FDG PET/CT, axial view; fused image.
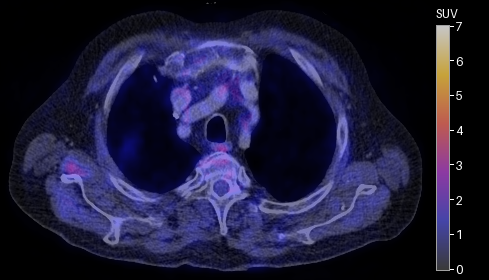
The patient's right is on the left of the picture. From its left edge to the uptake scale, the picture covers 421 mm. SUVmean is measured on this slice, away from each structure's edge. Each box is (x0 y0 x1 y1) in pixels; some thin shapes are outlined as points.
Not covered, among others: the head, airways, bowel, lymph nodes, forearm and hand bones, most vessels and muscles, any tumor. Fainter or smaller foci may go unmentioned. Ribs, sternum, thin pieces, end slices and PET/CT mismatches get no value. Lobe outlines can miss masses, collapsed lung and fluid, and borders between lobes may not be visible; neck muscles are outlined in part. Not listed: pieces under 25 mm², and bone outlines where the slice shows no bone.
The slice passes through the chest.
[{"structure": "left upper lobe", "location": "(246 57 335 200)", "uptake": "SUVmean 0.3"}, {"structure": "right upper lobe", "location": "(109 71 198 190)", "uptake": "SUVmean 0.4"}, {"structure": "left deep back muscles", "location": "(229 204 259 233)", "uptake": "SUVmean 0.9"}, {"structure": "right deep back muscles", "location": "(179 201 215 232)", "uptake": "SUVmean 0.9"}, {"structure": "left scapula", "location": "outline 361,184 373,185 375,189 369,194 358,195 353,207 345,214 313,228 310,232 312,242 306,243 301,239 298,230 328,221 341,212 342,203 343,208 347,209"}, {"structure": "right scapula", "location": "outline 63,174 78,175 86,197 105,213 121,218 135,216 140,220 123,220 117,241 106,241 104,238 110,231 110,221 85,199 77,182 64,182 61,179", "uptake": "SUVmean 1.0"}, {"structure": "sternum", "location": "(195 41 247 69)"}, {"structure": "vertebrae (parts of two levels)", "location": "(202 151 236 169) and outline 233,168 236,184 248,195 233,201 227,208 225,233 220,233 219,216 211,201 185,198 205,184 208,174", "uptake": "SUVmean 1.0"}, {"structure": "right ribs", "location": "outline 140,56 135,69 127,74 119,84 115,95 111,96 106,115 105,101 109,88 120,70 127,67 132,59 and (177 169 201 193) and outline 111,176 155,200 143,201 128,197 114,184"}, {"structure": "left ribs", "location": "(291 50 321 84) and (337 117 347 156) and (239 168 249 185) and outline 328,184 330,187 324,197 301,212 271,212 259,208 262,201 277,204 301,201"}]